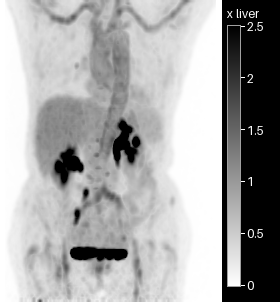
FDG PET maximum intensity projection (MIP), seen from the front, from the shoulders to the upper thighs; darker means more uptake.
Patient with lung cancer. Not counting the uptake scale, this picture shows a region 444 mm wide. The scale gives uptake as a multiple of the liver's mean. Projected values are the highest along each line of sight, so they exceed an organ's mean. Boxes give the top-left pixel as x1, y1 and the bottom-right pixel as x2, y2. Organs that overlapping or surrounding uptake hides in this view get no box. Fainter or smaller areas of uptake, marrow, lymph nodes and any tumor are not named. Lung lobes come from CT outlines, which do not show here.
Organs that stand out:
Liver: x1=33 y1=95 x2=135 y2=177; projected value about 1.1 x the liver's mean
Spleen: x1=119 y1=104 x2=161 y2=147; projected value about 1.0 x the liver's mean
Left kidney: x1=110 y1=119 x2=143 y2=170; peak above 2.5 times the liver's mean, the top of the scale
Right kidney: x1=47 y1=144 x2=79 y2=195; peak above 2.5 times the liver's mean, the top of the scale
Urinary bladder: x1=75 y1=246 x2=127 y2=262; peak above 2.5 times the liver's mean, the top of the scale
There is a focus of increased uptake in the lower neck or upper chest, right of the midline (peak uptake 1.6 times the liver's mean), at x1=69 y1=14 x2=76 y2=20.
Further increased uptake at x1=82 y1=189 x2=88 y2=197 (peak above 2.5 times the liver's mean, the top of the scale) lies outside the named organs, though on this projection it may overlap them. There is also increased uptake at x1=69 y1=246 x2=81 y2=260 and x1=73 y1=209 x2=79 y2=222 on this projection (brightest of these: peak above 2.5 times the liver's mean, the top of the scale).